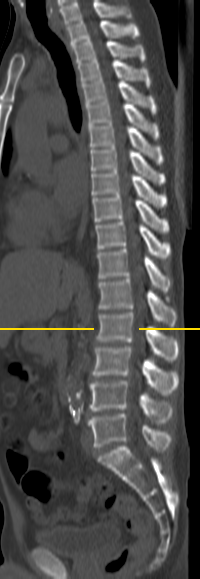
Sagittal CT along the spine; the yellow line, broken over the vertebra, marks the level of the next picture.
The line runs through the body of L2.
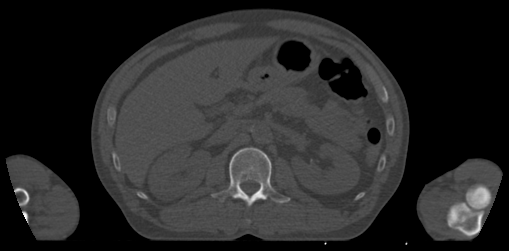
CT, axial slice, bone window.
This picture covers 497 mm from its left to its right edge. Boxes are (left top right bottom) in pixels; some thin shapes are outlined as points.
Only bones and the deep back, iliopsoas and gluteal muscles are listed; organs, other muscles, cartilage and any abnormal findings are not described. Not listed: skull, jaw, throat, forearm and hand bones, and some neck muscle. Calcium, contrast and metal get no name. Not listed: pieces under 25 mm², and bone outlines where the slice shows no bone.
On this slice:
- L2 vertebra: (212 147 290 206)
- Left 9th rib: (381 87 387 101)
- Left 10th rib: (386 116 393 133)
- Left 11th rib: (378 154 385 170)
- Left 12th rib: (355 193 364 200)
- Right 10th rib: (107 110 116 124)
- Right 11th rib: (112 151 119 169)
- Right 12th rib: (137 191 146 198)
- Left deep back muscles: (254 199 336 232)
- Right deep back muscles: (164 199 243 232)
- Left psoas: (275 157 294 187)
- Right psoas: (206 154 225 184)